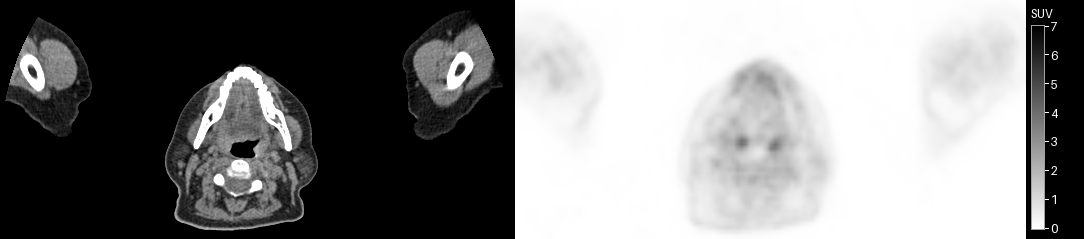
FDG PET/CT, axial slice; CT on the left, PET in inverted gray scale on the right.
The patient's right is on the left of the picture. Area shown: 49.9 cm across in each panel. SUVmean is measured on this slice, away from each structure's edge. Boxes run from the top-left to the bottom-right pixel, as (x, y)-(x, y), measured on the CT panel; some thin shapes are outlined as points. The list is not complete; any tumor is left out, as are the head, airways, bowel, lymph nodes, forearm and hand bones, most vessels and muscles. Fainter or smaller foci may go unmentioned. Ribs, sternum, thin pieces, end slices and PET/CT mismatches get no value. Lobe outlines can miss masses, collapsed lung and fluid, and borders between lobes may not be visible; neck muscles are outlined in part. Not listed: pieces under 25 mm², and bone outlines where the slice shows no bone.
Level of the upper cervical spine.
[{"structure": "left humerus", "location": "(447, 51)-(472, 89)", "uptake": "mean SUV 0.9"}, {"structure": "right humerus", "location": "(20, 54)-(44, 91)", "uptake": "mean SUV 1.1"}, {"structure": "cervical vertebrae (parts of two levels)", "location": "(232, 160)-(248, 171) and (214, 174)-(223, 184) and (252, 180)-(260, 188) and (249, 185)-(257, 191)"}]
A focus of increased uptake lies at the level of the upper neck, right of the midline, in front of the spine, at (225, 139)-(229, 145); SUV up to 3.8 here.